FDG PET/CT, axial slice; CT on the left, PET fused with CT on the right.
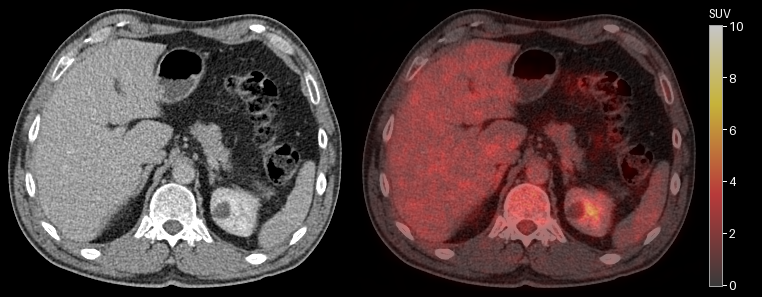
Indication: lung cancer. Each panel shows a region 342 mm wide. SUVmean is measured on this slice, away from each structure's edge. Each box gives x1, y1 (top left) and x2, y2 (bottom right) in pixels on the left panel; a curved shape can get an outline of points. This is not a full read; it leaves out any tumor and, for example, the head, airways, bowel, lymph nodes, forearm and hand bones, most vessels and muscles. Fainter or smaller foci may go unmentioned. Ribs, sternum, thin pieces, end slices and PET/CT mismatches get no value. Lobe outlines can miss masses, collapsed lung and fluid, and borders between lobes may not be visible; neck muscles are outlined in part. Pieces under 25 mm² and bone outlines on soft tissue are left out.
Abdominal level.
Outlined structures:
Left adrenal gland: x1=207 y1=166 x2=220 y2=184
Right adrenal gland: x1=132 y1=165 x2=154 y2=196
Left kidney: x1=210 y1=188 x2=260 y2=236; SUVmean about 2.8
Liver: x1=35 y1=38 x2=172 y2=241; SUVmean about 2.3
Pancreas: x1=190 y1=122 x2=229 y2=168 and x1=256 y1=183 x2=272 y2=196; SUVmean about 1.6
Spleen: x1=259 y1=162 x2=315 y2=247; SUVmean about 1.6
Stomach: x1=155 y1=48 x2=204 y2=102; SUVmean about 0.8
Aorta: x1=172 y1=160 x2=194 y2=182; SUVmean about 2.1
Inferior vena cava: x1=141 y1=149 x2=164 y2=162
Portal and splenic vein: x1=110 y1=128 x2=124 y2=138 and x1=207 y1=157 x2=218 y2=168
Left deep back muscles: x1=176 y1=245 x2=243 y2=275; SUVmean about 0.7
Right deep back muscles: x1=105 y1=240 x2=166 y2=270; SUVmean about 0.9
Vertebra: x1=145 y1=183 x2=200 y2=245; SUVmean about 3.2
Right ribs: x1=53 y1=57 x2=70 y2=78 and x1=30 y1=114 x2=38 y2=139 and x1=25 y1=172 x2=34 y2=194 and x1=135 y1=217 x2=151 y2=237 and x1=42 y1=222 x2=57 y2=238 and x1=81 y1=249 x2=98 y2=258
Left ribs: x1=305 y1=72 x2=318 y2=102 and x1=319 y1=128 x2=326 y2=147 and x1=318 y1=172 x2=324 y2=193 and x1=195 y1=221 x2=212 y2=242 and x1=292 y1=228 x2=306 y2=242 and x1=247 y1=254 x2=266 y2=262
Increased uptake in or close to the left kidney lies at x1=229 y1=202 x2=244 y2=220; peak SUV 5.5 in this picture.